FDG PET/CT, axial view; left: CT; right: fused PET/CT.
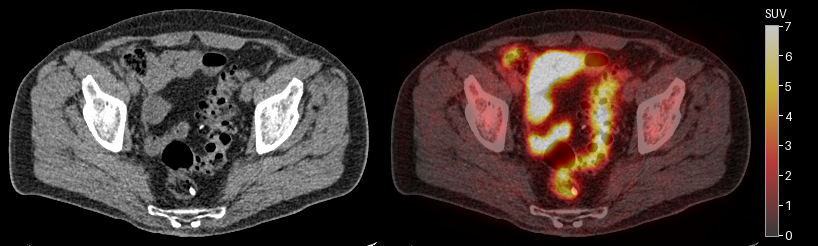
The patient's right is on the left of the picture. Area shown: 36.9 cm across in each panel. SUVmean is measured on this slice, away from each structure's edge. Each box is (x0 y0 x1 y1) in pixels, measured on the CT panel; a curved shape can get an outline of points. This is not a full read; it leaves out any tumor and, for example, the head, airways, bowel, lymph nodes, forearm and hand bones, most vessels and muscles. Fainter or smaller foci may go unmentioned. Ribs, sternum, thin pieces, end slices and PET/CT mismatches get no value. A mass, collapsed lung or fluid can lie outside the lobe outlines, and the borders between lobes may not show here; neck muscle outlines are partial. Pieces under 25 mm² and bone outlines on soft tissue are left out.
Pelvis.
On this slice:
- Left external iliac artery: (251 76 259 86)
- Right external iliac artery: (126 75 132 81)
- Left external iliac vein: (240 81 253 100)
- Right external iliac vein: (129 79 139 94)
- Left gluteus maximus: outline 337,146 342,147 342,165 332,180 282,198 247,217 233,214 234,204 248,190 282,170 321,158; SUVmean about 0.5
- Right gluteus maximus: outline 36,135 74,161 99,170 132,189 145,214 136,217 107,201 40,177 34,163; SUVmean about 0.5
- Left gluteus medius: (285 82 344 161); SUVmean about 0.5
- Right gluteus medius: (32 79 73 148); SUVmean about 0.6
- Left gluteus minimus: outline 316,79 322,82 322,91 315,118 309,131 293,145 286,146 305,111 308,87; SUVmean about 0.6
- Right gluteus minimus: outline 65,75 73,81 73,98 93,140 76,131 63,109 59,81; SUVmean about 0.7
- Left iliopsoas: (254 61 309 98); SUVmean about 0.9
- Right iliopsoas: (76 59 127 98); SUVmean about 1.1
- Left ilium: (255 78 303 153); SUVmean about 1.4
- Right ilium: (81 75 125 151); SUVmean about 1.5
- Sacrum: (147 206 225 226); SUVmean about 0.6
There is increased uptake at (144 50 203 122), (174 78 234 196), (146 122 188 153) and (123 49 137 64) (highest among them: peak over SUV 7, where the scale ends).